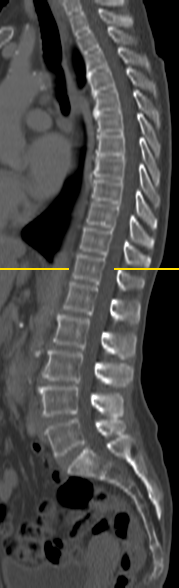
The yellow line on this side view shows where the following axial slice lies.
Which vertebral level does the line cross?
The slice is at T12.
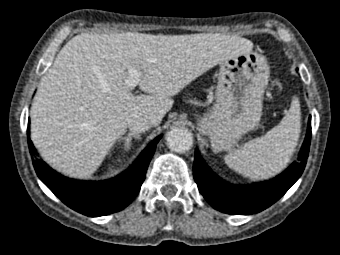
Axial CT, soft-tissue window.
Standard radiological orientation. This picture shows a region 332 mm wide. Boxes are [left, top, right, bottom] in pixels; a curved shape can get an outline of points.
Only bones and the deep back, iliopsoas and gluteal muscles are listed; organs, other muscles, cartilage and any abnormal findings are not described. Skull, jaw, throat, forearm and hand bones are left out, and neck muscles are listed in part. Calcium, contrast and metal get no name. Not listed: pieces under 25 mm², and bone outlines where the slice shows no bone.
[{"structure": "T12", "location": "[145, 154, 192, 212]"}, {"structure": "left rib 8", "location": "[300, 64, 309, 83]"}, {"structure": "left rib 9", "location": "[312, 109, 319, 132]"}, {"structure": "left rib 10", "location": "[283, 178, 300, 200]"}, {"structure": "left rib 11", "location": "[227, 215, 251, 225]"}, {"structure": "left rib 12", "location": "[190, 184, 200, 202]"}, {"structure": "right rib 8", "location": "[36, 59, 43, 71]"}, {"structure": "right rib 9", "location": "[21, 107, 28, 131]"}, {"structure": "right rib 10", "location": "[38, 179, 57, 200]"}, {"structure": "right rib 11", "location": "[90, 216, 111, 223]"}, {"structure": "right rib 12", "location": "[141, 183, 147, 196]"}, {"structure": "left paraspinal muscles", "location": "[175, 210, 226, 235]"}, {"structure": "right paraspinal muscles", "location": "[112, 209, 163, 234]"}]